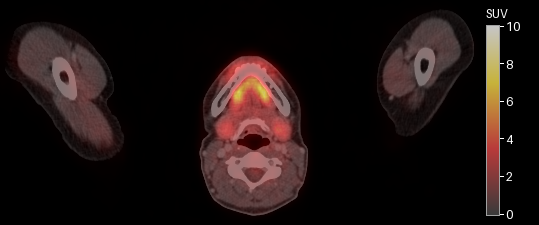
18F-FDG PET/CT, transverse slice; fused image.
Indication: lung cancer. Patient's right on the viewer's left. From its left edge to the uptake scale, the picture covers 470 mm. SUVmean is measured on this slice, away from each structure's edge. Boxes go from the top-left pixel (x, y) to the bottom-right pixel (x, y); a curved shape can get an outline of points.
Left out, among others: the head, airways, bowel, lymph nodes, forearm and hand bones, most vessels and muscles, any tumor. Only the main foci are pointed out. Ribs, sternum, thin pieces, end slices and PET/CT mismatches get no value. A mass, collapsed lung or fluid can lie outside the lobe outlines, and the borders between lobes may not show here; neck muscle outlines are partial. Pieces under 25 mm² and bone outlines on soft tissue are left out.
Level of the middle cervical spine.
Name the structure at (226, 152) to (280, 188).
Cervical vertebra, mean SUV 1.7.
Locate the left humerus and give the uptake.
At (414, 48) to (434, 86); mean SUV 0.4.
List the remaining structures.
Right humerus: (53, 58) to (77, 100); mean SUV 0.8
Increased uptake at the level of the middle of the neck, over 4 cm in front of the spine, near the midline covers (218, 73) to (271, 137) (SUV up to 7.6 here). There is a focus of increased uptake at the level of the middle of the neck, left of the midline, in front of the spine (SUV up to 4.1 here), at (272, 120) to (288, 138). There is a focus of increased uptake at the level of the middle of the neck, over 4 cm in front of the spine, near the midline (SUV up to 3.8 here), at (225, 59) to (276, 80).